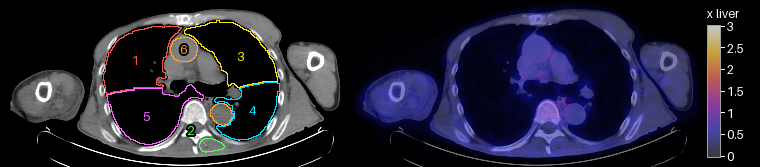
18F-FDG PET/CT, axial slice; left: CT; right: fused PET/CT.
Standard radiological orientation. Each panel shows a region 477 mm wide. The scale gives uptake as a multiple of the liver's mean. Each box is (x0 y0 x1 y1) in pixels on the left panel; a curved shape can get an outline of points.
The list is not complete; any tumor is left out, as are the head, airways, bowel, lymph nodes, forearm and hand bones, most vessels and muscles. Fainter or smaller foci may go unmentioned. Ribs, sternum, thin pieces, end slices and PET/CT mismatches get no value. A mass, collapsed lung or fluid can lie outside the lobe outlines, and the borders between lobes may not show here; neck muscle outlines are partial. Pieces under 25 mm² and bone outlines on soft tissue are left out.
Thoracic level.
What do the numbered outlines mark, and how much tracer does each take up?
1: upper lobe of the right lung, about 0.2 x liver
2: left paraspinal muscles, about 0.4 x liver
3: upper lobe of the left lung, about 0.1 x liver
4: lower lobe of the left lung, about 0.2 x liver
5: lower lobe of the right lung, about 0.2 x liver
6: aorta, about 0.6 x liver
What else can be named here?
Pulmonary artery: (197 52 216 79) and (231 88 240 97); about 0.7 x liver
Right paraspinal muscles: (171 138 191 153); about 0.4 x liver
Left humerus: (307 52 323 70)
Right humerus: (35 82 51 101); about 0.6 x liver
Left scapula: (273 116 288 139)
Right scapula: (102 130 114 141)
Sternum: (174 15 196 24)
Vertebrae (parts of two levels): (182 101 206 124) and (182 132 210 142) and (193 147 196 152); about 0.8 x liver
Right ribs: (107 38 115 49) and (99 64 104 75) and (100 85 104 95) and (104 104 109 114) and (111 122 120 137) and outline 175,136 172,141 164,147 155,150 139,150 143,147 155,146
Left ribs: (252 30 261 40) and (269 50 276 59) and (277 69 282 79) and (278 92 282 104) and (266 117 276 134) and (212 129 236 143)